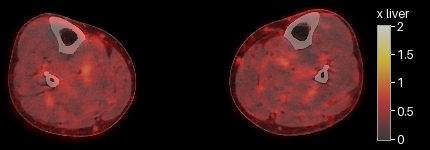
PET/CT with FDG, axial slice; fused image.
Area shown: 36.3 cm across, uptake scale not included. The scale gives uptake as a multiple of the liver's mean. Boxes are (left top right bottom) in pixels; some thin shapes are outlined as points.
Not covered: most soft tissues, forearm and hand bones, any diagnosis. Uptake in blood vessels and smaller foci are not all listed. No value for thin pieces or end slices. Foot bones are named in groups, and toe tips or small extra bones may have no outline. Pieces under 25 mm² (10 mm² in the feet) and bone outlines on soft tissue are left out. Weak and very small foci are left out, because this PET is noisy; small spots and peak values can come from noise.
The slice passes through the lower legs.
[{"structure": "left fibula", "location": "(316 65 329 82)"}, {"structure": "right fibula", "location": "(44 71 58 87)"}, {"structure": "left tibia", "location": "(285 11 320 48)", "uptake": "about 0.1 x liver"}, {"structure": "right tibia", "location": "(49 15 85 53)", "uptake": "about 0.2 x liver"}]